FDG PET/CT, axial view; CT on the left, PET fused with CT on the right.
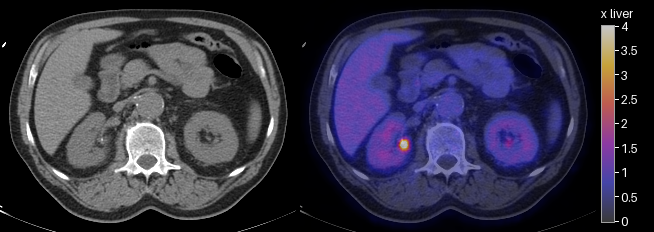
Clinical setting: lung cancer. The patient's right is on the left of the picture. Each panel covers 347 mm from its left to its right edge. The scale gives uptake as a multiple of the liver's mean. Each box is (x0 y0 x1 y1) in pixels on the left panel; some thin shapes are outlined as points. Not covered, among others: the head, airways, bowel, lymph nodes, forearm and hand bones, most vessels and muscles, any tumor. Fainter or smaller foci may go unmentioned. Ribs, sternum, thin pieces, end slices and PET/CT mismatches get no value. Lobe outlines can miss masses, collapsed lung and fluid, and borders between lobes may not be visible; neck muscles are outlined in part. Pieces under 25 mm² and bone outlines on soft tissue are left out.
Abdomen.
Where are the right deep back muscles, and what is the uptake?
At (79 176 142 208); mean uptake 0.3 times the liver's.
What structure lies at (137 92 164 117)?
Aorta, mean uptake 0.8 times the liver's.
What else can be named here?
Gallbladder: (73 75 92 88)
Left deep back muscles: (153 171 213 206); mean uptake 0.2 times the liver's
Left kidney: (184 111 238 162); mean uptake 1.0 times the liver's
Right kidney: (67 113 107 166); mean uptake 1.2 times the liver's
Stomach: (101 54 124 68)
Left psoas: (170 139 175 156)
Pancreas: (121 60 148 87); mean uptake 0.6 times the liver's
Left ribs: (268 123 272 134) and (230 167 244 175)
Inferior vena cava: (114 101 125 111)
Portal and splenic vein: (138 71 168 80)
Right ribs: (27 124 32 143) and (53 169 67 179)
Spleen: (247 102 261 142)
Right psoas: (116 145 123 160)
Liver: (34 29 123 155); mean uptake on this slice 1.0 times the whole liver's mean
Vertebra: (115 123 179 177); mean uptake 0.7 times the liver's
On PET there is increased uptake at (98 139 108 150), in or next to the right kidney (peak above 4 times the liver's mean, the top of the scale).